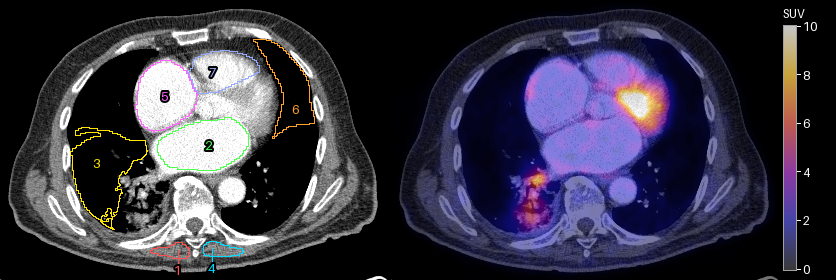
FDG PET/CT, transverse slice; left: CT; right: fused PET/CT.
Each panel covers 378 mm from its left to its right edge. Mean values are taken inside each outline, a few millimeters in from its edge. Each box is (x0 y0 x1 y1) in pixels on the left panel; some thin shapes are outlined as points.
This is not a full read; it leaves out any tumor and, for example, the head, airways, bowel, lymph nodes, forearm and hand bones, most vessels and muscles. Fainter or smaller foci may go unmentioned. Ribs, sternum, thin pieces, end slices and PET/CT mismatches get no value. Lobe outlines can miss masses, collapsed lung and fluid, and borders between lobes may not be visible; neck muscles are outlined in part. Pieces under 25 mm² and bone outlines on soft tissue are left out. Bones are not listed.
The slice passes through the chest.
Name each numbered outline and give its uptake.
1: right deep back muscles, SUVmean about 0.8
2: left atrium, SUVmean about 2.2
3: right lower lobe, SUVmean about 0.6
4: left deep back muscles, SUVmean about 0.8
5: right atrium, SUVmean about 2.3
6: left upper lobe, SUVmean about 0.6
7: right ventricle, SUVmean about 2.8
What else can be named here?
Left lower lobe: (221 124 317 233); SUVmean about 0.8
Right middle lobe: (67 50 154 147); SUVmean about 0.6
Myocardium: (220 73 282 139); SUVmean about 6.6
Left ventricle: (213 97 262 133); SUVmean about 3.7
Aorta: (218 177 245 204) and (198 99 209 113); SUVmean about 2.1
Increased uptake in the chest, right of the midline covers (123 167 159 229) (peak SUV 8.3 in this picture).